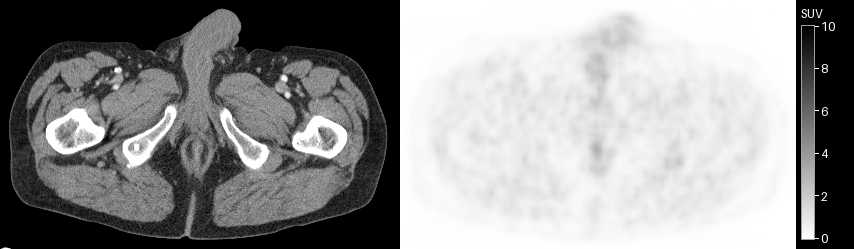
PET/CT with FDG, axial slice; CT on the left, PET in inverted gray scale on the right.
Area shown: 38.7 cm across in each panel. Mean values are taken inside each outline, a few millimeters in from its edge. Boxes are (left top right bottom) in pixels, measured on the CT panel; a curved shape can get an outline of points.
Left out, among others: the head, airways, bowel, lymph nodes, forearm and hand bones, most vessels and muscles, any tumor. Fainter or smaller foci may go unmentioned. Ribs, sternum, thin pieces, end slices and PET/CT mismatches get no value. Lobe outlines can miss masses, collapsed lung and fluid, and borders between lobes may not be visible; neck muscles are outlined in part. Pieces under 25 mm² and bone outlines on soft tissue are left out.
The slice passes through the pelvis.
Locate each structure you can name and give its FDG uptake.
Anatomy and uptake:
- Left gluteus maximus: (217 170 344 224); mean SUV 0.8
- Right gluteus maximus: (42 165 170 219); mean SUV 0.8
- Right iliopsoas muscle: (86 102 94 112)
- Left ischiopubic ramus and ischium: outline 223,108 242,133 267,148 267,156 256,169 243,162 236,145 223,129 219,115; mean SUV 0.6
- Right ischiopubic ramus and ischium: outline 169,105 175,106 176,111 170,127 153,146 148,158 141,164 128,165 123,142 153,128 165,116; mean SUV 0.8
- Left femur: (293 115 346 157); mean SUV 0.8
- Right femur: (45 108 103 153); mean SUV 0.7